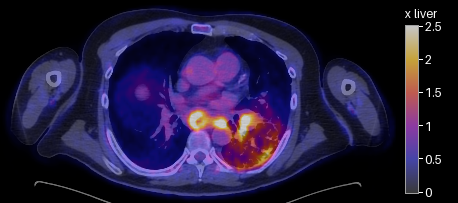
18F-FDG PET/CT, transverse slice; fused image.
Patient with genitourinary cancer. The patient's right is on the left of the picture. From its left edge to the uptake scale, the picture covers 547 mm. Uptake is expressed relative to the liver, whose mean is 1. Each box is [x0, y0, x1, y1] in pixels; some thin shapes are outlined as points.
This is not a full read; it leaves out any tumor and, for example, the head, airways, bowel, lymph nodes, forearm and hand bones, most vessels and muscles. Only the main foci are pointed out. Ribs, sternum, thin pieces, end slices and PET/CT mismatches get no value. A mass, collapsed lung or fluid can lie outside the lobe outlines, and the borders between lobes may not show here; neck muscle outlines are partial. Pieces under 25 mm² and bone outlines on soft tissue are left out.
Thoracic level.
On this slice:
- Left lower lobe: [253, 124, 281, 151] and [222, 144, 259, 165]
- Right lower lobe: [112, 108, 189, 169]; mean uptake 0.4 times the liver's
- Right middle lobe: [109, 35, 183, 121]; mean uptake 0.4 times the liver's
- Left upper lobe: [225, 37, 290, 132] and [257, 104, 265, 111] and [252, 101, 256, 104]; mean uptake 0.3 times the liver's
- Right upper lobe: [160, 33, 202, 53]; mean uptake 0.1 times the liver's
- Left atrium: [195, 113, 207, 123]
- Aorta: [185, 57, 213, 84] and [211, 126, 230, 145]; mean uptake 0.9 times the liver's
- Main pulmonary artery: [217, 54, 237, 80]; mean uptake 0.9 times the liver's
- Left deep back muscles: [204, 166, 231, 183]; mean uptake 0.4 times the liver's
- Right deep back muscles: [173, 165, 196, 181]; mean uptake 0.4 times the liver's
- Left humerus: [341, 79, 355, 94]; mean uptake 0.2 times the liver's
- Right humerus: [46, 71, 61, 86]; mean uptake 0.3 times the liver's
- Right scapula: [104, 158, 120, 173]
- Sternum: [191, 24, 211, 35]
- Vertebrae (parts of two levels): [192, 131, 202, 134] and [187, 149, 199, 162] and [201, 150, 212, 161] and [205, 161, 212, 164] and [196, 165, 203, 176]
- Right ribs: [116, 46, 126, 56] and [105, 67, 112, 78] and [102, 94, 108, 107] and outline 107,129 110,130 124,155 139,168 161,170 174,164 186,148 188,155 173,173 165,175 137,173 118,157 107,137
- Left ribs: [276, 51, 286, 59] and [288, 68, 295, 77] and [291, 94, 296, 108] and outline 288,130 290,130 290,133 278,156 262,170 258,172 247,172 258,169 268,162 and outline 212,148 215,154 232,170 223,171 221,169 210,154
Focal uptake in the chest, left of the midline, next to the aorta, at [213, 116, 228, 128]: peak above 2.5 times the liver's mean, the top of the scale. There is a focus of increased uptake in the chest, left of the midline, next to the left lower lobe (peak above 2.5 times the liver's mean, the top of the scale), at [232, 112, 263, 150]. Increased uptake in the chest, left of the midline, next to the left lower lobe and a left rib covers [236, 131, 277, 169] (peak uptake 2.3 times the liver's mean).